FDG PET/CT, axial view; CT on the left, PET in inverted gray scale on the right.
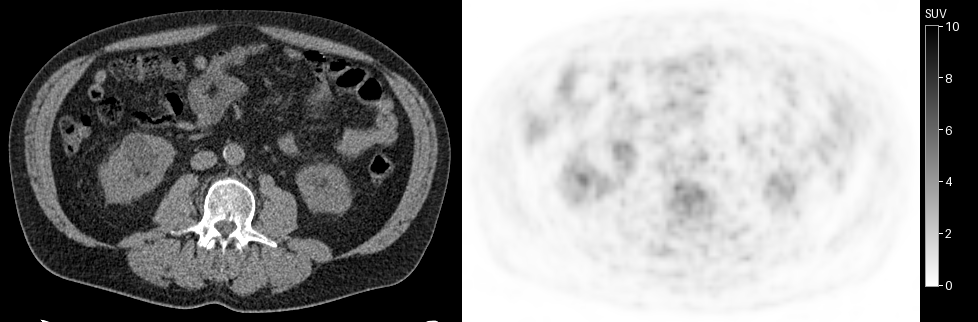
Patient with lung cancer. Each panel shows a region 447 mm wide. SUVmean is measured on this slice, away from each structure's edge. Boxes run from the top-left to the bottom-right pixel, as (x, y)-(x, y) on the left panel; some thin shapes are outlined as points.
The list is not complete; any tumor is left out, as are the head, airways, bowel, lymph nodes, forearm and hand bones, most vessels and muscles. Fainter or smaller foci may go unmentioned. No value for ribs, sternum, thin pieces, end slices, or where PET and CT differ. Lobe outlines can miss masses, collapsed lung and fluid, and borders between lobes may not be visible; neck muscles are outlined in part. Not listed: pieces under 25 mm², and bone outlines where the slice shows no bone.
The slice passes through the abdomen.
| Structure | Location | Uptake |
|---|---|---|
| left kidney | (296, 165)-(351, 212) | SUVmean about 1.9 |
| right kidney | (99, 133)-(174, 201) | SUVmean about 2.2 |
| aorta | (222, 144)-(244, 164) | SUVmean about 1.9 |
| inferior vena cava | (190, 150)-(217, 169) | SUVmean about 1.8 |
| left deep back muscles | (228, 245)-(306, 292) | SUVmean about 0.8 |
| right deep back muscles | (131, 239)-(217, 286) | SUVmean about 0.7 |
| left psoas | (258, 178)-(295, 235) | SUVmean about 0.9 |
| right psoas | (156, 175)-(195, 227) | SUVmean about 0.9 |
| vertebrae (parts of two levels) | outline (227, 179) (249, 188) (254, 198) (254, 212) (249, 222) (251, 229) (271, 239) (275, 246) (258, 240) (242, 244) (235, 235) (230, 237) (238, 225) (227, 218) (219, 218) (212, 224) (220, 235) (212, 235) (206, 244) (198, 244) (197, 232) (172, 232) (197, 225) (204, 217) (208, 190) (216, 182) and (221, 239)-(226, 248) and (207, 241)-(214, 248) | SUVmean about 2.2 outside the foci |
On PET there is increased uptake at (116, 175)-(125, 185), in or next to the right kidney (peak SUV 5.0 in this picture).
A focus of increased uptake lies in the spine, at (213, 186)-(219, 190); peak SUV 4.8 in this picture. There is a focus of increased uptake in the spine (peak SUV 4.4 in this picture), at (234, 190)-(240, 198). A focus of increased uptake lies in the spine, at (221, 195)-(228, 206); peak SUV 4.4 in this picture.